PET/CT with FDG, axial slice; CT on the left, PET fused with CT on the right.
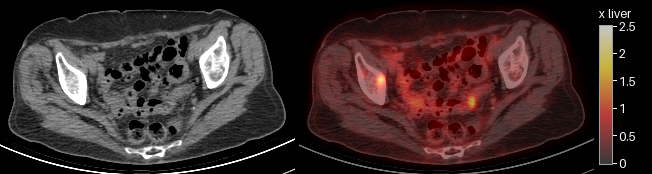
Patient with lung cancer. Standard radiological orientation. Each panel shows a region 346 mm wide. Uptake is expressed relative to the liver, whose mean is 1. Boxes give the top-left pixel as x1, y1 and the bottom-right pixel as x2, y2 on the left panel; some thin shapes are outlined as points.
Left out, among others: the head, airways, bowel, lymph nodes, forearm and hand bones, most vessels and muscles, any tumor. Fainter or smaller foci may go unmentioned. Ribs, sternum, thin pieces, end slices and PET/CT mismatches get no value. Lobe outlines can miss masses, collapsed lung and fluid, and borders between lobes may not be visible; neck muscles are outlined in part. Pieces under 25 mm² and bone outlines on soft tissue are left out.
The slice passes through the pelvis.
Left external iliac or femoral artery: x1=189 y1=40 x2=196 y2=48. Right external iliac artery: x1=83 y1=55 x2=91 y2=60. Left external iliac or femoral vein: x1=187 y1=48 x2=193 y2=61. Right external iliac vein: x1=89 y1=60 x2=96 y2=74. Left gluteus maximus outline 257,79 256,86 239,114 199,141 187,142 186,137 190,130 215,106: mean uptake 0.2 times the liver's. The right gluteus maximus is at outline 28,102 53,107 100,129 123,150 114,151 47,127, mean uptake 0.3 times the liver's. Left gluteus medius x1=227 y1=33 x2=262 y2=89: mean uptake 0.3 times the liver's. Right gluteus medius x1=19 y1=56 x2=53 y2=103: mean uptake 0.3 times the liver's. Left gluteus minimus: x1=225 y1=33 x2=240 y2=83. Right gluteus minimus outline 43,51 49,54 52,74 64,92 65,98 53,91 40,70 39,59: mean uptake 0.3 times the liver's. The left iliopsoas is at x1=194 y1=23 x2=225 y2=54, mean uptake 0.3 times the liver's. Right iliopsoas, outline 55,42 84,59 88,66 86,71 82,72 72,66 54,48, mean uptake 0.4 times the liver's. Left ilium and acetabulum x1=200 y1=37 x2=229 y2=88: mean uptake 0.4 times the liver's. Right ilium x1=56 y1=53 x2=85 y2=104: mean uptake 0.6 times the liver's. The sacrum is at outline 176,141 181,142 179,145 167,148 162,156 146,158 138,152 127,152 125,149 127,147 139,150 152,146 167,146.